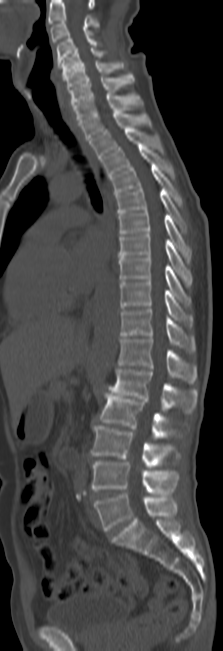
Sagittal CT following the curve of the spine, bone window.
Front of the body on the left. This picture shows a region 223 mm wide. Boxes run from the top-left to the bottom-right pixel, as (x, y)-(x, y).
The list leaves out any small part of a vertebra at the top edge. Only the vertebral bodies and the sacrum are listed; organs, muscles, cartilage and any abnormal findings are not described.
C2 at (48, 0)-(65, 23) (only partly shown). C3 at (51, 24)-(66, 40). The C4 vertebra is at (57, 41)-(73, 58). C5 at (59, 55)-(80, 70). C6: (63, 66)-(84, 83). C7 at (71, 84)-(90, 101). The T1 vertebra is at (75, 99)-(95, 116). T2: (81, 117)-(101, 135). T3: (91, 134)-(114, 154). T4: (103, 151)-(126, 172). T5 at (112, 171)-(139, 191). T6: (117, 192)-(145, 212). T7 at (120, 213)-(148, 233). T8: (120, 237)-(150, 254). T9 at (120, 258)-(150, 278). T10 at (120, 283)-(151, 305). The T11 vertebra is at (121, 310)-(153, 335). The T12 vertebra is at (120, 339)-(151, 365). L1: (114, 369)-(150, 398). L2: (102, 396)-(142, 425). L3 at (93, 426)-(131, 455). The L4 vertebra is at (93, 462)-(128, 488). L5: (96, 495)-(130, 527). Sacrum and coccyx: (111, 516)-(203, 641).